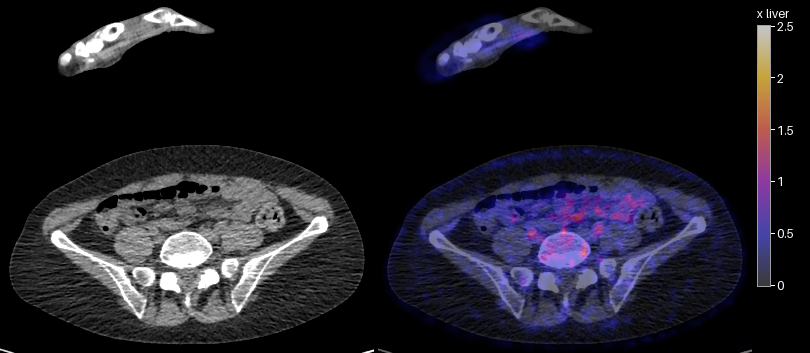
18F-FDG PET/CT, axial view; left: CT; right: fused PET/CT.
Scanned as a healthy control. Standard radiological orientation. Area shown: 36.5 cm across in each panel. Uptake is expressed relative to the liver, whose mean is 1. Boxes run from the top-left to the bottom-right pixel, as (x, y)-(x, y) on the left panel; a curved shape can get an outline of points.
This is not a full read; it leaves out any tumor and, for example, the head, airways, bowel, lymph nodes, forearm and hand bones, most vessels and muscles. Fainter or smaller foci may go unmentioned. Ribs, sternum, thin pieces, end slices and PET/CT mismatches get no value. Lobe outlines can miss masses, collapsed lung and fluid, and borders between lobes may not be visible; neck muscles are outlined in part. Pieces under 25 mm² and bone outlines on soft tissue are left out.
Pelvic level.
[{"structure": "left iliac artery", "location": "(215, 221)-(226, 232)"}, {"structure": "right iliac artery", "location": "(147, 222)-(159, 234)"}, {"structure": "left iliac vein", "location": "(200, 227)-(219, 241)"}, {"structure": "right iliac vein", "location": "(153, 233)-(163, 243)"}, {"structure": "left deep back muscles", "location": "(198, 289)-(231, 322)", "uptake": "mean uptake 0.2 times the liver's"}, {"structure": "right deep back muscles", "location": "(147, 290)-(185, 325)", "uptake": "mean uptake 0.2 times the liver's"}, {"structure": "right gluteus maximus", "location": "(116, 299)-(123, 306)"}, {"structure": "left gluteus medius", "location": "outline (306, 238) (312, 238) (312, 243) (305, 251) (287, 261) (265, 282) (261, 280) (273, 258)", "uptake": "mean uptake 0.3 times the liver's"}, {"structure": "right gluteus medius", "location": "outline (66, 252) (85, 256) (102, 267) (114, 281) (119, 294) (110, 291) (94, 275) (75, 265) (67, 258)", "uptake": "mean uptake 0.2 times the liver's"}, {"structure": "left psoas", "location": "(220, 222)-(260, 249)", "uptake": "mean uptake 0.3 times the liver's"}, {"structure": "left iliacus", "location": "(250, 246)-(274, 257)"}, {"structure": "right psoas", "location": "(115, 227)-(152, 260)", "uptake": "mean uptake 0.2 times the liver's"}, {"structure": "right iliacus", "location": "(90, 252)-(123, 265)"}, {"structure": "left ilium", "location": "outline (317, 216) (325, 218) (325, 231) (303, 238) (273, 257) (260, 273) (242, 308) (236, 311) (232, 290) (240, 282) (247, 262) (296, 238)", "uptake": "mean uptake 0.4 times the liver's"}, {"structure": "right ilium", "location": "outline (55, 230) (60, 230) (79, 249) (122, 267) (129, 283) (145, 298) (142, 317) (135, 314) (120, 287) (102, 266) (85, 255) (56, 246) (52, 241)", "uptake": "mean uptake 0.3 times the liver's"}, {"structure": "sacrum", "location": "(133, 267)-(154, 285) and (221, 259)-(237, 277) and (161, 273)-(172, 280)", "uptake": "mean uptake 0.5 times the liver's"}, {"structure": "vertebra", "location": "(160, 232)-(211, 268) and (198, 275)-(215, 288) and (164, 278)-(179, 291) and (186, 296)-(189, 306)", "uptake": "mean uptake 0.8 times the liver's"}]